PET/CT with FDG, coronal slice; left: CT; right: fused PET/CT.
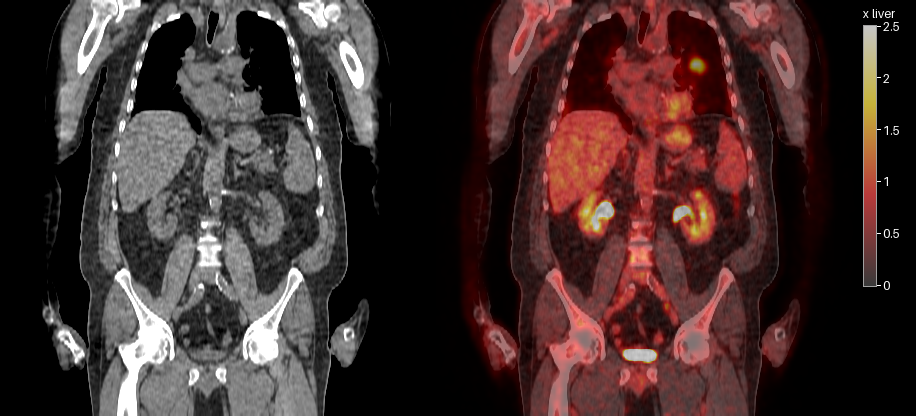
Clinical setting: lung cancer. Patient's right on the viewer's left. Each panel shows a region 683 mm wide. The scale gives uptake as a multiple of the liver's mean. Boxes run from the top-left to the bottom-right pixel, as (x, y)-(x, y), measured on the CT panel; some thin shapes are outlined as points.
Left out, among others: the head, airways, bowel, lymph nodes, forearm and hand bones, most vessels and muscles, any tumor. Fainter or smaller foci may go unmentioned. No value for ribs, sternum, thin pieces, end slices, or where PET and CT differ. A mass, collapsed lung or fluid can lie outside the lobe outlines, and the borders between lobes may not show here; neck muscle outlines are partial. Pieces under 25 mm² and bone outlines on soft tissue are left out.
The plane lies in the middle of the trunk.
[{"structure": "left adrenal gland", "location": "(233, 163)-(245, 180)"}, {"structure": "right adrenal gland", "location": "(196, 160)-(198, 165)"}, {"structure": "urinary bladder", "location": "(190, 350)-(225, 359)", "uptake": "peak above 2.5 times the liver's mean, the top of the scale"}, {"structure": "left kidney", "location": "(249, 191)-(283, 243)", "uptake": "mean uptake 1.2 times the liver's"}, {"structure": "right kidney", "location": "(147, 191)-(176, 240)", "uptake": "mean uptake 1.5 times the liver's"}, {"structure": "liver", "location": "(117, 109)-(195, 212) and (198, 141)-(204, 146)", "uptake": "here 1.0 times the whole liver's mean"}, {"structure": "left lower lobe", "location": "(265, 91)-(294, 112)"}, {"structure": "right lower lobe", "location": "(140, 97)-(183, 108) and (193, 119)-(198, 127)"}, {"structure": "right middle lobe", "location": "(136, 75)-(179, 102)", "uptake": "mean uptake 0.3 times the liver's"}, {"structure": "left upper lobe", "location": "(238, 13)-(294, 99) and (290, 100)-(297, 112)", "uptake": "mean uptake 0.3 times the liver's"}, {"structure": "right upper lobe", "location": "(140, 16)-(193, 77)", "uptake": "mean uptake 0.2 times the liver's"}, {"structure": "pancreas", "location": "(254, 156)-(277, 174)", "uptake": "mean uptake 0.7 times the liver's"}, {"structure": "spleen", "location": "(283, 125)-(315, 193)", "uptake": "mean uptake 0.8 times the liver's"}, {"structure": "stomach", "location": "(229, 128)-(259, 152)", "uptake": "mean uptake 1.1 times the liver's"}, {"structure": "myocardium", "location": "(231, 94)-(257, 121)", "uptake": "mean uptake 1.3 times the liver's"}, {"structure": "left atrium", "location": "(192, 81)-(230, 115)", "uptake": "mean uptake 0.7 times the liver's"}, {"structure": "aorta", "location": "(206, 150)-(222, 212) and (213, 34)-(234, 52)", "uptake": "mean uptake 0.8 times the liver's"}, {"structure": "left iliac artery", "location": "(215, 272)-(236, 299)", "uptake": "mean uptake 0.8 times the liver's"}, {"structure": "right iliac artery", "location": "(182, 285)-(203, 309)", "uptake": "mean uptake 0.9 times the liver's"}, {"structure": "left iliac vein", "location": "(203, 272)-(214, 284) and (239, 310)-(246, 324)"}, {"structure": "right common iliac vein", "location": "(190, 269)-(199, 290)"}, {"structure": "right iliac vein", "location": "(173, 307)-(181, 318)"}, {"structure": "portal and splenic vein", "location": "(250, 153)-(265, 162)"}, {"structure": "pulmonary artery", "location": "(190, 59)-(242, 80)", "uptake": "mean uptake 0.7 times the liver's"}, {"structure": "left gluteus medius", "location": "(295, 285)-(311, 337)", "uptake": "mean uptake 0.3 times the liver's"}, {"structure": "right gluteus medius", "location": "(103, 285)-(123, 343)", "uptake": "mean uptake 0.4 times the liver's"}, {"structure": "left gluteus minimus", "location": "(282, 297)-(294, 340)", "uptake": "mean uptake 0.3 times the liver's"}, {"structure": "right gluteus minimus", "location": "(122, 291)-(136, 337)", "uptake": "mean uptake 0.4 times the liver's"}, {"structure": "left iliopsoas", "location": "outline (230, 228) (234, 228) (237, 237) (241, 238) (242, 243) (248, 250) (257, 294) (271, 294) (279, 282) (282, 281) (282, 278) (286, 278) (283, 296) (256, 321) (250, 321) (241, 303) (238, 302) (231, 281) (227, 262) and (273, 360)-(283, 381)", "uptake": "mean uptake 0.3 times the liver's"}, {"structure": "right iliopsoas", "location": "outline (179, 238) (188, 238) (192, 250) (189, 271) (177, 302) (174, 303) (166, 321) (162, 321) (139, 299) (133, 285) (140, 285) (153, 297) (159, 296) (164, 284) (167, 263)", "uptake": "mean uptake 0.4 times the liver's"}, {"structure": "left ilium and acetabulum", "location": "outline (290, 269) (297, 269) (300, 272) (302, 281) (299, 282) (298, 287) (294, 288) (283, 307) (283, 312) (277, 322) (277, 337) (259, 337) (258, 340) (254, 340) (253, 343) (246, 347) (247, 356) (245, 359) (243, 356) (243, 338) (250, 325) (262, 319) (282, 299) (288, 284)", "uptake": "mean uptake 0.6 times the liver's"}, {"structure": "left pubic bone", "location": "(215, 366)-(225, 384)"}, {"structure": "right ilium and acetabulum", "location": "outline (121, 269) (126, 269) (129, 272) (132, 290) (141, 300) (143, 306) (150, 313) (154, 313) (162, 322) (166, 322) (172, 335) (172, 359) (169, 359) (169, 347) (165, 346) (162, 340) (156, 340) (155, 337) (141, 337) (138, 334) (140, 331) (139, 319) (132, 300) (126, 293) (125, 288) (121, 287) (120, 282) (116, 281) (115, 275)", "uptake": "mean uptake 0.7 times the liver's"}, {"structure": "right pubic bone", "location": "(189, 369)-(198, 384)"}, {"structure": "left femur", "location": "(249, 335)-(277, 362)", "uptake": "mean uptake 0.3 times the liver's"}, {"structure": "right femur", "location": "(117, 332)-(166, 415)", "uptake": "mean uptake 0.6 times the liver's"}, {"structure": "left humerus", "location": "(340, 44)-(363, 87) and (325, 3)-(340, 21)", "uptake": "mean uptake 0.4 times the liver's"}, {"structure": "right humerus", "location": "(78, 0)-(118, 74)", "uptake": "mean uptake 0.7 times the liver's"}, {"structure": "left scapula", "location": "(299, 0)-(327, 27)", "uptake": "mean uptake 0.5 times the liver's"}, {"structure": "right scapula", "location": "(115, 0)-(139, 21)", "uptake": "mean uptake 0.6 times the liver's"}, {"structure": "vertebrae (parts of two levels)", "location": "(201, 235)-(214, 240) and (198, 247)-(219, 265)"}, {"structure": "right ribs", "location": "(167, 16)-(178, 21) and (151, 22)-(159, 30) and (142, 44)-(147, 52) and (136, 63)-(141, 71) and (132, 78)-(136, 90) and (127, 100)-(132, 112) and (120, 122)-(124, 130) and (115, 144)-(118, 155) and (113, 172)-(115, 180)"}, {"structure": "left ribs", "location": "(259, 9)-(270, 18) and (277, 22)-(284, 27) and (288, 38)-(293, 46) and (293, 56)-(298, 65) and (295, 72)-(300, 83) and (301, 94)-(304, 105) and (307, 119)-(312, 130) and (317, 147)-(320, 159) and (319, 175)-(321, 187)"}]
Increased uptake in or close to the left kidney lies at (243, 206)-(260, 221) and (270, 213)-(274, 218); highest among them: peak above 2.5 times the liver's mean, the top of the scale. Increased uptake in or close to the right kidney lies at (153, 210)-(157, 212) and (160, 203)-(182, 230); brightest of these: peak above 2.5 times the liver's mean, the top of the scale.
There is a focus of increased uptake in the left lung field, in or next to the left upper lobe (peak above 2.5 times the liver's mean, the top of the scale), at (259, 59)-(273, 71).